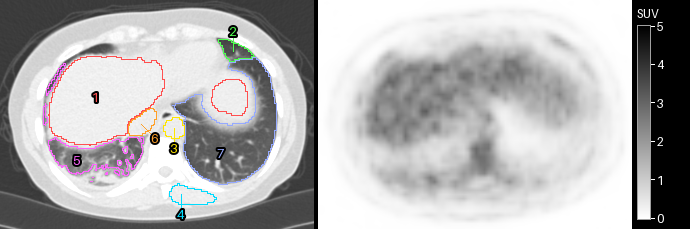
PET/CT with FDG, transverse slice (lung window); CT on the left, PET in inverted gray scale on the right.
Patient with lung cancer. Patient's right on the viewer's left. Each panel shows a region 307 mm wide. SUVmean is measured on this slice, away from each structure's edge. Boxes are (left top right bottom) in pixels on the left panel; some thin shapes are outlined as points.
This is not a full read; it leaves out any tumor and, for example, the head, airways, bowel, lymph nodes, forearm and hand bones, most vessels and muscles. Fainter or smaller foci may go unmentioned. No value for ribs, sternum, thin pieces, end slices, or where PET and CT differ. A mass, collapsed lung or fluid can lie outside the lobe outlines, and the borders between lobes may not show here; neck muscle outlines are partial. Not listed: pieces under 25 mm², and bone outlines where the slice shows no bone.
Level of the lung bases and upper abdomen.
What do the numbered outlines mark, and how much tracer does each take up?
1: liver, SUVmean about 2.2
2: left upper lobe
3: aorta, SUVmean about 1.2, below the liver
4: left deep back muscles, SUVmean about 0.7
5: right lower lobe, SUVmean about 0.8, well below the liver
6: inferior vena cava, SUVmean about 1.3, below the liver
7: left lower lobe, SUVmean about 0.6, well below the liver
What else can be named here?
Right middle lobe: outline 100,43 110,43 116,46 116,50 104,55 102,53 77,55 66,64 66,60 78,52
Myocardium: (183 45 217 91)
Left ventricle: (203 49 211 59)
Right ventricle: (163 43 207 81); SUVmean about 1.8, below the liver
Right deep back muscles: (120 185 162 204); SUVmean about 0.9
Vertebrae (parts of two levels): (138 137 182 188) and (162 185 170 196); SUVmean about 2.4
Right ribs: (58 46 81 61) and (37 80 47 99) and (35 119 42 142) and (51 163 90 196) and outline 145,164 148,171 135,187 116,195 109,193 131,179
Left ribs: (232 36 251 47) and (263 60 274 76) and (275 96 282 116) and (259 139 279 176) and outline 184,162 196,175 216,186 219,190 194,185 182,170